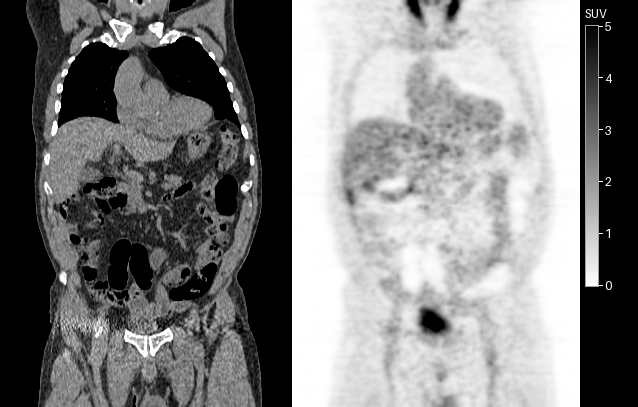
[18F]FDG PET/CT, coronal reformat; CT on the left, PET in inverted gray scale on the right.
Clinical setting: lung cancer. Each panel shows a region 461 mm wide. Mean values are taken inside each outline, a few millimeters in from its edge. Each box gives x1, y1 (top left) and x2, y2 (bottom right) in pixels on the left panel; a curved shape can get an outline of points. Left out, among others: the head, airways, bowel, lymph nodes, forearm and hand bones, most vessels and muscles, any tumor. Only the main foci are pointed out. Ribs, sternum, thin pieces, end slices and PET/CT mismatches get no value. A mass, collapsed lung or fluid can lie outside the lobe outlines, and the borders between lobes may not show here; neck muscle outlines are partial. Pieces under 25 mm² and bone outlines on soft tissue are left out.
The plane lies in the middle of the trunk.
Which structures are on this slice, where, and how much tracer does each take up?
Urinary bladder, x1=132 y1=317 x2=155 y2=333, peak over SUV 5, where the scale ends. Gallbladder x1=80 y1=167 x2=99 y2=181: SUVmean about 2.0. Liver x1=49 y1=118 x2=174 y2=203: SUVmean about 2.1. Left lower lobe at x1=215 y1=111 x2=224 y2=119 and x1=236 y1=122 x2=238 y2=125. The right middle lobe is at x1=58 y1=94 x2=117 y2=125, SUVmean about 0.4. Left upper lobe, x1=149 y1=38 x2=236 y2=123, SUVmean about 0.4. Right upper lobe x1=62 y1=43 x2=128 y2=97: SUVmean about 0.4. Pancreas, x1=127 y1=178 x2=142 y2=211 and x1=166 y1=174 x2=180 y2=187, SUVmean about 1.3. Stomach x1=187 y1=133 x2=210 y2=158: SUVmean about 1.8. Myocardium x1=160 y1=94 x2=211 y2=132: SUVmean about 2.0. Right atrium, x1=115 y1=103 x2=145 y2=132, SUVmean about 1.7. Left ventricle x1=173 y1=99 x2=205 y2=125: SUVmean about 1.9. Right ventricle x1=145 y1=118 x2=177 y2=138: SUVmean about 2.0. Aorta x1=115 y1=58 x2=152 y2=117: SUVmean about 1.8. Left external iliac or femoral artery: x1=190 y1=309 x2=199 y2=331. Left femoral artery: x1=198 y1=341 x2=202 y2=350. Right external iliac or femoral artery: x1=92 y1=309 x2=103 y2=350. Left external iliac or femoral vein at x1=185 y1=317 x2=193 y2=340. Right femoral vein x1=98 y1=321 x2=107 y2=346: SUVmean about 1.6. The portal and splenic vein is at x1=124 y1=171 x2=142 y2=181 and x1=112 y1=143 x2=119 y2=155 and x1=159 y1=182 x2=169 y2=188, SUVmean about 1.4. The main pulmonary artery is at x1=143 y1=79 x2=167 y2=106, SUVmean about 1.6. Left iliopsoas x1=206 y1=294 x2=229 y2=340: SUVmean about 0.7. Right iliopsoas, x1=67 y1=289 x2=90 y2=327, SUVmean about 0.7. Left pubic bone, x1=148 y1=328 x2=172 y2=355, SUVmean about 1.5. Right pubic bone, x1=124 y1=330 x2=146 y2=355, SUVmean about 1.5. Right ilium: x1=60 y1=272 x2=66 y2=282. Left clavicle, x1=149 y1=23 x2=162 y2=38, SUVmean about 1.6. Right clavicle x1=110 y1=19 x2=130 y2=42: SUVmean about 1.5. Right ribs at x1=95 y1=34 x2=111 y2=46 and x1=82 y1=41 x2=87 y2=48 and x1=68 y1=56 x2=74 y2=63 and x1=62 y1=69 x2=67 y2=76 and x1=57 y1=84 x2=62 y2=93 and x1=56 y1=101 x2=60 y2=113 and x1=51 y1=122 x2=56 y2=136 and x1=45 y1=154 x2=48 y2=164 and x1=45 y1=182 x2=51 y2=192. Left ribs at x1=167 y1=30 x2=181 y2=42 and x1=195 y1=38 x2=201 y2=44 and x1=208 y1=53 x2=213 y2=59 and x1=218 y1=68 x2=224 y2=76 and x1=227 y1=83 x2=231 y2=91 and x1=232 y1=101 x2=238 y2=113 and x1=241 y1=126 x2=247 y2=138 and x1=250 y1=156 x2=252 y2=164 and x1=241 y1=182 x2=250 y2=190.
On PET there is increased uptake at x1=129 y1=309 x2=153 y2=333, in or next to the urinary bladder (peak over SUV 5, where the scale ends).
Focal uptake in the lower neck, right of the midline, at x1=113 y1=0 x2=130 y2=20: peak over SUV 5, where the scale ends. Focal uptake in the lower neck, left of the midline, next to the left clavicle, at x1=154 y1=0 x2=167 y2=22: peak over SUV 5, where the scale ends. Focal uptake in the lower neck, near the midline, at x1=131 y1=0 x2=135 y2=3: peak SUV 3.4 in this picture. Focal uptake in the lower neck, near the midline, at x1=143 y1=0 x2=146 y2=3: peak SUV 3.0 in this picture.